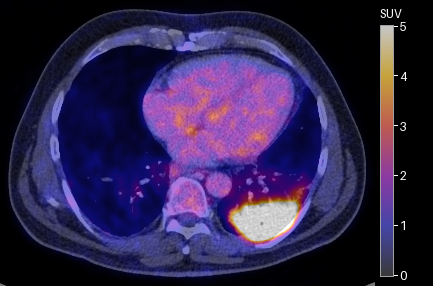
FDG PET/CT, transverse slice; PET fused with CT.
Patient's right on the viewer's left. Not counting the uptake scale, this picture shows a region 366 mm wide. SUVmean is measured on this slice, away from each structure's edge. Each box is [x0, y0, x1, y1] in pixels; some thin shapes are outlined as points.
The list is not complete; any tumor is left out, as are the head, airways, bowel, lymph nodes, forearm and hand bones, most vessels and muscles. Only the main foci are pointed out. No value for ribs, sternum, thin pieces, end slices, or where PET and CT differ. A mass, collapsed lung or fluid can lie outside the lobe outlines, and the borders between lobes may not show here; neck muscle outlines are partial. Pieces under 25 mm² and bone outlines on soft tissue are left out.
The slice passes through the chest.
[{"structure": "left lower lobe", "location": "[258, 154, 316, 195] and outline 251,184 261,187 261,189 256,188 256,197 249,188 242,201 235,199 226,210 225,220 233,228 233,232 229,231 223,225 219,204 236,188 237,191 244,192 and [234, 171, 248, 185]"}, {"structure": "right lower lobe", "location": "[60, 115, 168, 236]", "uptake": "SUVmean 0.8"}, {"structure": "right middle lobe", "location": "[58, 46, 174, 142]", "uptake": "SUVmean 0.5"}, {"structure": "left upper lobe", "location": "[265, 89, 319, 165]", "uptake": "SUVmean 0.6"}, {"structure": "myocardium", "location": "outline 268,66 287,72 295,91 293,103 278,133 264,148 248,156 235,156 232,151 258,137 280,110 285,100 285,80 276,74 254,80 205,123 202,111 229,84", "uptake": "SUVmean 2.0"}, {"structure": "left atrium", "location": "[171, 127, 231, 163]", "uptake": "SUVmean 2.0"}, {"structure": "right atrium", "location": "[142, 81, 198, 140]", "uptake": "SUVmean 2.0"}, {"structure": "left ventricle", "location": "[206, 75, 285, 150]", "uptake": "SUVmean 2.0"}, {"structure": "right ventricle", "location": "[172, 54, 267, 111]", "uptake": "SUVmean 1.7"}, {"structure": "aorta", "location": "[206, 172, 231, 197]", "uptake": "SUVmean 1.9"}, {"structure": "left deep back muscles", "location": "[192, 235, 234, 256]", "uptake": "SUVmean 0.7"}, {"structure": "right deep back muscles", "location": "[142, 235, 181, 256]", "uptake": "SUVmean 0.6"}, {"structure": "right scapula", "location": "[48, 198, 58, 206]"}, {"structure": "sternum", "location": "[174, 36, 198, 50]"}, {"structure": "vertebrae (parts of two levels)", "location": "[168, 178, 207, 216] and [166, 221, 210, 237] and [183, 246, 188, 253]", "uptake": "SUVmean 1.9"}, {"structure": "right ribs", "location": "[83, 44, 104, 63] and [52, 92, 62, 122] and [51, 137, 59, 160] and [63, 181, 96, 234] and [162, 209, 169, 226]"}, {"structure": "left ribs", "location": "[271, 46, 291, 65] and [317, 98, 325, 128] and [317, 151, 325, 176] and outline 308,201 301,219 282,239 270,247 255,247 255,244 268,243 276,237 300,213"}]
An area of increased uptake lies in the chest, left of the midline, next to a left rib and the left lower lobe, covering [231, 198, 298, 241]; peak above SUV 5, the top of the scale.